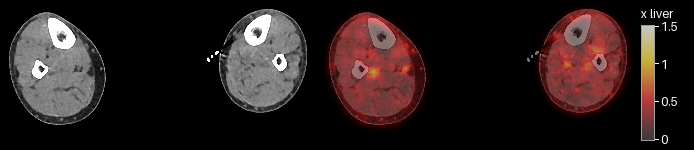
18F-FDG PET/CT, transverse slice; left: CT; right: fused PET/CT.
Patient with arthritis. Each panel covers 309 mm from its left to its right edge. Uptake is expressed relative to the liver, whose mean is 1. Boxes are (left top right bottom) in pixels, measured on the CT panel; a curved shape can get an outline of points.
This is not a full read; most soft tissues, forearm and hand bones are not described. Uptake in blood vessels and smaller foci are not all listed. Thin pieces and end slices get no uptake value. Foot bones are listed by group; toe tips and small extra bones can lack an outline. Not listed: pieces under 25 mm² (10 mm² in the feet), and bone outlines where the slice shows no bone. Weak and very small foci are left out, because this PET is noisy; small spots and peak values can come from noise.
The slice passes through the lower legs.
| Structure | Location | Uptake |
|---|---|---|
| left fibula | (273 53 287 70) | - |
| right fibula | (31 61 47 78) | - |
| left tibia | (245 13 272 46) | mean uptake 0.1 times the liver's |
| right tibia | (47 18 75 49) | mean uptake 0.1 times the liver's |